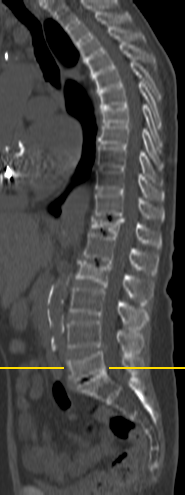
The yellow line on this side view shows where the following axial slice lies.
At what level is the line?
The line runs through the body of L5.
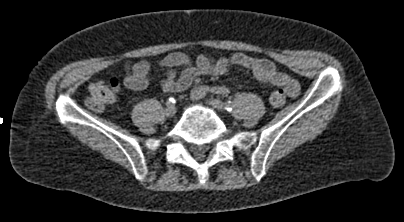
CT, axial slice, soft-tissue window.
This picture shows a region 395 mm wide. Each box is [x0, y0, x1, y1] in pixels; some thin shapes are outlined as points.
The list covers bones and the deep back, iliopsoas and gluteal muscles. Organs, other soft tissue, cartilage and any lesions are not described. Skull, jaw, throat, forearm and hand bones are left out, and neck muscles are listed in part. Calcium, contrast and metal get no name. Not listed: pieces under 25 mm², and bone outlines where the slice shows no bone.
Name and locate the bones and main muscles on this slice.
| Structure | Location |
|---|---|
| L5 vertebra | [169, 107, 225, 143] and outline 181,149 200,165 211,161 218,150 226,153 228,158 207,166 208,178 200,181 194,168 180,161 172,161 173,156 |
| left ilium | outline 329,65 337,70 340,91 301,114 283,130 266,156 265,172 256,180 250,164 261,133 299,107 317,83 320,73 |
| right ilium | outline 64,93 99,122 135,139 145,161 146,174 142,180 136,178 123,150 103,132 89,124 59,120 56,99 |
| sacrum | [218, 132, 255, 149] and [146, 139, 159, 149] |
| left deep back muscles | [210, 164, 249, 189] |
| right deep back muscles | [149, 161, 195, 191] |
| left gluteus medius | outline 332,98 336,107 325,128 282,160 270,163 275,145 287,130 313,108 |
| right gluteus medius | outline 67,124 83,125 108,138 123,153 128,168 73,137 66,129 |
| left psoas | [232, 93, 263, 123] |
| left iliacus | [267, 98, 303, 124] |
| right psoas | [132, 99, 165, 129] |
| right iliacus | [107, 122, 126, 132] |